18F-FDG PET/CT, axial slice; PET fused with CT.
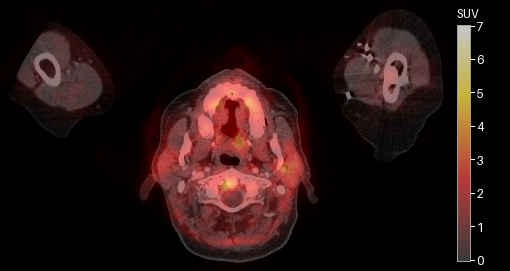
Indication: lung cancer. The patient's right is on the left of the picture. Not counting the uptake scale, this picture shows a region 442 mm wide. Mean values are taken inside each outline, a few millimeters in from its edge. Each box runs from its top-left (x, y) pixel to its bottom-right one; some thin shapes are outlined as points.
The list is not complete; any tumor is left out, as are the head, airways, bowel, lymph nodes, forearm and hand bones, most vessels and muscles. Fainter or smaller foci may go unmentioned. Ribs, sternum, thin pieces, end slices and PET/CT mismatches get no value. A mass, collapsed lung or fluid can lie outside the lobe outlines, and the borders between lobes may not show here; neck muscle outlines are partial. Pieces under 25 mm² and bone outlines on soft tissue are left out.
Level of the upper cervical spine.
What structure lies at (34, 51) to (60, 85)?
Right humerus.
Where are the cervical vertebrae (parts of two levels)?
Outline (229, 169) (264, 179) (268, 184) (250, 196) (242, 178) (229, 174) (216, 184) (214, 196) (208, 196) (205, 188) (198, 187) (202, 180) and (227, 177) to (236, 187) and (224, 204) to (244, 210).
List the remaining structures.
Left humerus: (383, 52) to (406, 102)